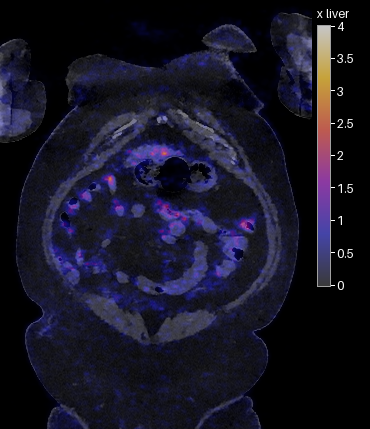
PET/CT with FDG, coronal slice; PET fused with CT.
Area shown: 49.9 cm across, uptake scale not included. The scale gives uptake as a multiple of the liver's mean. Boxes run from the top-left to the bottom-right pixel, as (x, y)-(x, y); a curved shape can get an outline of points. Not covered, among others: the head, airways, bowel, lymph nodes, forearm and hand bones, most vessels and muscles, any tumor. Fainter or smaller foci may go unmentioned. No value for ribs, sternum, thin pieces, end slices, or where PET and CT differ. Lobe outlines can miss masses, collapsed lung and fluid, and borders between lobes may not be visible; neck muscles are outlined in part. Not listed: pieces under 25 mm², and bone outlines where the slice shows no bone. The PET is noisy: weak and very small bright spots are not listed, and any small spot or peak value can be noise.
The plane lies in the front part of the trunk.
Liver (124, 144)-(181, 165): mean uptake on this slice 1.1 times the whole liver's mean. Stomach, (133, 155)-(216, 190), mean uptake 0.2 times the liver's; within 1 cm of its outline or inside it: peak uptake 2.6 times the liver's mean.